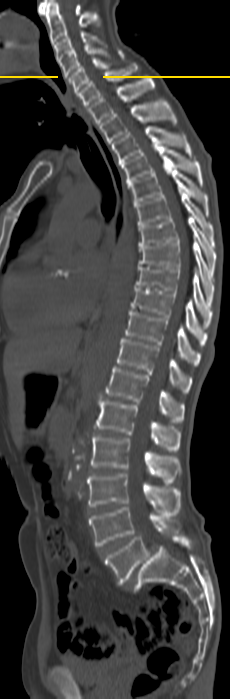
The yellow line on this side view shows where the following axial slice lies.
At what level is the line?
The line runs through the body of C5.
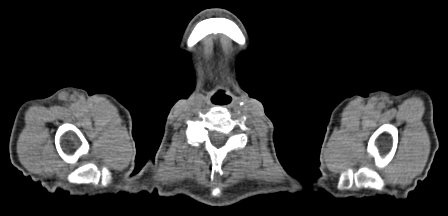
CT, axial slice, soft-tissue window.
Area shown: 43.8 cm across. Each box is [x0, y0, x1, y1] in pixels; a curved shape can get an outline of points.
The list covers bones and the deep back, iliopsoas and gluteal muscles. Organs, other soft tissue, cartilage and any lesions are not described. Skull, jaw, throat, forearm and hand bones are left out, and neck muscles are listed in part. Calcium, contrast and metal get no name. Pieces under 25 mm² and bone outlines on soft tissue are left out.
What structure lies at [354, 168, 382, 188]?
Left scapula.
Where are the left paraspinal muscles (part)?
At [225, 154, 252, 178].
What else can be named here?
Part of C6: outline 237,134 244,134 244,146 228,150 219,165 221,173 214,170 211,178 213,159 206,149 206,141 218,150
Right paraspinal muscles (part): [180, 150, 205, 176]
Right humerus: [55, 123, 88, 163]
C5: [188, 111, 247, 143]
Right clavicle: [101, 168, 110, 183]
Right scapula: [68, 163, 100, 183]
Left clavicle: [339, 171, 353, 186]
Left humerus: [367, 124, 397, 168]